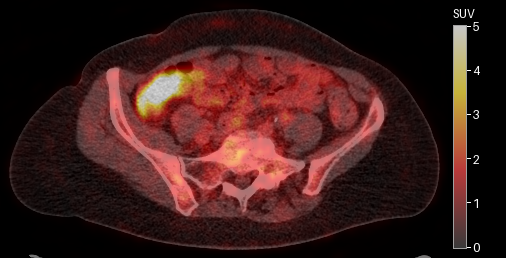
[18F]FDG PET/CT, axial slice; fused image.
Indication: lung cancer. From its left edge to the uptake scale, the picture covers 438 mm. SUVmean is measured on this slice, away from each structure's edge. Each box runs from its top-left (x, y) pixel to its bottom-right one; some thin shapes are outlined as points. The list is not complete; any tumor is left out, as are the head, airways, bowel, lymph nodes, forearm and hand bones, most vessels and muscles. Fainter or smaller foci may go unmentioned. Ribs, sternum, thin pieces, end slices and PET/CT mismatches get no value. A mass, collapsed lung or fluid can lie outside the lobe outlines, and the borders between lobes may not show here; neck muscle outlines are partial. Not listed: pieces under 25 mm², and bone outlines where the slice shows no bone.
Pelvic level.
[{"structure": "left iliac artery", "location": "(273, 112) to (288, 126)"}, {"structure": "right iliac artery", "location": "(204, 118) to (209, 126)"}, {"structure": "left iliac vein", "location": "(258, 123) to (274, 134)"}, {"structure": "right iliac vein", "location": "(196, 131) to (209, 142)"}, {"structure": "left deep back muscles", "location": "(250, 194) to (309, 220)", "uptake": "SUVmean 0.8"}, {"structure": "right deep back muscles", "location": "(199, 195) to (237, 217)", "uptake": "SUVmean 0.7"}, {"structure": "right gluteus maximus", "location": "(129, 184) to (166, 205)"}, {"structure": "left gluteus medius", "location": "outline (372, 134) (374, 142) (368, 154) (351, 170) (329, 179) (333, 166)", "uptake": "SUVmean 0.4"}, {"structure": "right gluteus medius", "location": "outline (89, 97) (101, 131) (154, 169) (169, 189) (171, 196) (168, 199) (156, 196) (140, 183) (111, 166) (96, 162) (81, 150) (76, 139) (76, 123) (79, 109)", "uptake": "SUVmean 0.7"}, {"structure": "right gluteus minimus", "location": "outline (102, 84) (106, 87) (109, 119) (125, 142) (110, 136) (96, 113) (96, 95)", "uptake": "SUVmean 0.8"}, {"structure": "left psoas", "location": "(283, 114) to (320, 146)", "uptake": "SUVmean 0.8"}, {"structure": "left iliacus", "location": "(315, 135) to (348, 156)"}, {"structure": "right iliacus", "location": "outline (124, 100) (139, 118) (172, 135) (177, 150) (161, 150) (142, 142) (127, 122) (122, 105)", "uptake": "SUVmean 0.9"}, {"structure": "right psoas", "location": "(172, 106) to (205, 139)", "uptake": "SUVmean 1.0"}, {"structure": "left ilium", "location": "outline (375, 95) (383, 106) (379, 128) (332, 164) (317, 193) (303, 193) (312, 160) (331, 154) (360, 130)", "uptake": "SUVmean 1.4"}, {"structure": "right ilium", "location": "outline (112, 67) (118, 69) (121, 110) (135, 136) (156, 151) (178, 157) (180, 176) (197, 203) (188, 216) (176, 210) (172, 191) (152, 161) (136, 150) (113, 123) (107, 82) (107, 71)", "uptake": "SUVmean 1.6"}, {"structure": "sacrum", "location": "(179, 134) to (303, 205)", "uptake": "SUVmean 1.7"}]
There is also increased uptake at (139, 74) to (181, 109) (peak above SUV 5, the top of the scale), outside the named organs.